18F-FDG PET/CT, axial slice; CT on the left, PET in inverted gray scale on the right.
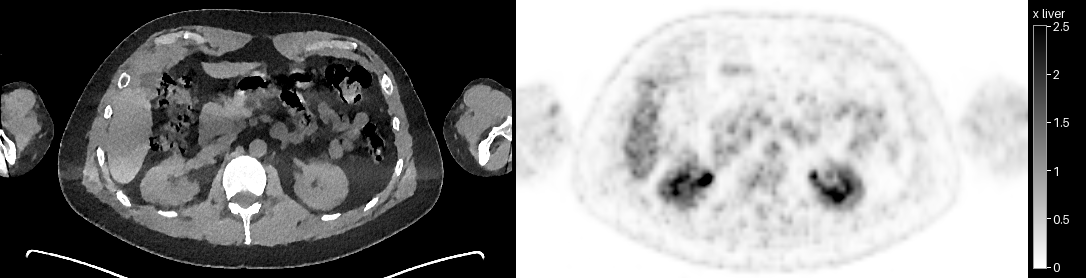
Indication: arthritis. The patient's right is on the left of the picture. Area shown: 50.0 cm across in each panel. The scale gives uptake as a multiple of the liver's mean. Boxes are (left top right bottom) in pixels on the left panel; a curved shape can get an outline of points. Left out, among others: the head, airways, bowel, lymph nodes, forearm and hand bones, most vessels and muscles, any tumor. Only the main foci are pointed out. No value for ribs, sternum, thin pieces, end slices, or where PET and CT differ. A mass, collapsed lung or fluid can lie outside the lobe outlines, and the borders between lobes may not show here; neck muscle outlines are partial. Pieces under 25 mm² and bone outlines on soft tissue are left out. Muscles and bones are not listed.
Abdomen.
Outlined structures:
Gallbladder: (138 71 158 96); mean uptake 0.6 times the liver's
Left kidney: (295 163 347 210); mean uptake 1.6 times the liver's
Right kidney: (140 157 197 204); mean uptake 1.6 times the liver's
Liver: outline 169,46 180,46 185,52 177,61 137,77 149,100 151,127 142,164 131,181 118,182 110,173 106,148 116,99 132,84 133,74 141,63 158,49 and (204 62 255 76); here 0.9 times the whole liver's mean
Pancreas: (209 99 243 134); mean uptake 0.6 times the liver's
Stomach: (235 71 272 99) and (292 69 309 84); mean uptake 0.2 times the liver's
Aorta: (249 139 266 158); mean uptake 1.0 times the liver's
Inferior vena cava: (213 134 235 151); mean uptake 0.7 times the liver's
Increased uptake in or close to the left kidney lies at (295 173 300 179) and (306 180 335 202); highest among them: peak over 2.5 x liver, where the scale ends. Increased uptake in or close to the right kidney lies at (154 174 173 195) and (174 173 196 188); highest among them: peak over 2.5 x liver, where the scale ends.